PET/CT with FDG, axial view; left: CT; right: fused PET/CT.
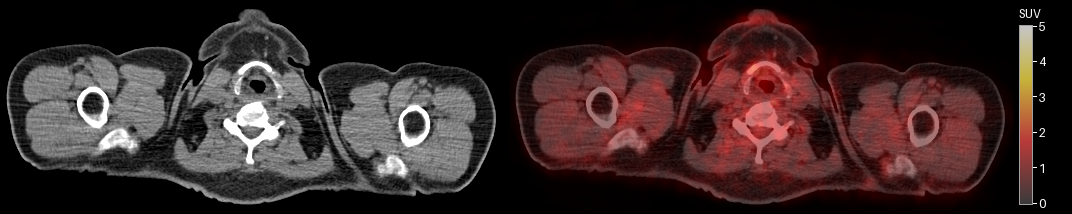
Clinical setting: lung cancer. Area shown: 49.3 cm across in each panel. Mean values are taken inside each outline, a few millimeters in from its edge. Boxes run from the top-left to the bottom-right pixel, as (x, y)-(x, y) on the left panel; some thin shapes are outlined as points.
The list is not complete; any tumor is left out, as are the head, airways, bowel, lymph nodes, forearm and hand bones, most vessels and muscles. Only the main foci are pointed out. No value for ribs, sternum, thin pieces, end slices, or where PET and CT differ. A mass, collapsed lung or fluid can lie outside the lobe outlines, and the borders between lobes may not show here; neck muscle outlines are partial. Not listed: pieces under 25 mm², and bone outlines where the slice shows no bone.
The slice passes through the middle of the neck.
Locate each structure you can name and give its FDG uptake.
Left paraspinal muscles (part), (257, 142)-(280, 166), mean SUV 0.9. The right paraspinal muscles (part) are at (217, 142)-(239, 163), mean SUV 1.0. Left humerus, (398, 105)-(429, 147), mean SUV 0.6. Right humerus, (77, 86)-(108, 128), mean SUV 0.5. The left scapula is at (381, 157)-(405, 175). The right scapula is at (99, 129)-(127, 150). The cervical vertebrae (parts of two levels) are at (240, 102)-(262, 113) and outline (263, 110) (269, 125) (283, 123) (277, 128) (277, 135) (263, 138) (251, 148) (253, 163) (248, 163) (248, 144) (224, 127) (223, 122) (228, 119) (236, 124) (240, 113) (247, 123) (237, 123) (236, 126) (244, 138) (254, 139) (264, 127) (249, 122) (259, 121).